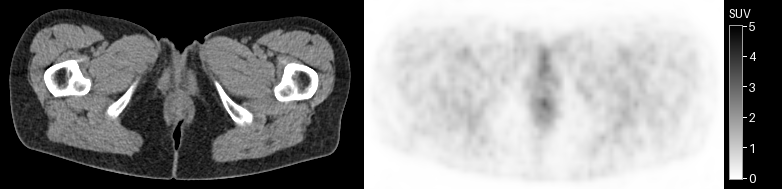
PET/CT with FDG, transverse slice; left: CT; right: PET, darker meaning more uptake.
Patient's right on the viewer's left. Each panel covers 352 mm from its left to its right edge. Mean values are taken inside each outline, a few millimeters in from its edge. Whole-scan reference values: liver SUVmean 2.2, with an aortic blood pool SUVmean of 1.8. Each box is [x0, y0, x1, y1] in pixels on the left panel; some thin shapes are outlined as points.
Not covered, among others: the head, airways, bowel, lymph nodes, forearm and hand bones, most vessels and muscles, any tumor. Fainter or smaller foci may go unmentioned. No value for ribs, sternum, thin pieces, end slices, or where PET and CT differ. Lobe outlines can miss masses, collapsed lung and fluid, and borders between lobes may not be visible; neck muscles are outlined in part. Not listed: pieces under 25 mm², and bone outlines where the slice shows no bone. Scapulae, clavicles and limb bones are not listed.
Pelvis.
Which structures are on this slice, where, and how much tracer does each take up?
| Structure | Location | Uptake |
|---|---|---|
| left gluteus maximus | [214, 108, 307, 161] | SUVmean 0.7 |
| right gluteus maximus | [47, 103, 140, 153] | SUVmean 0.7 |
| left hip bone | outline 215,84 219,84 235,104 251,114 250,123 244,126 235,123 221,101 | SUVmean 0.7 |
| right hip bone | [108, 87, 131, 116] | - |